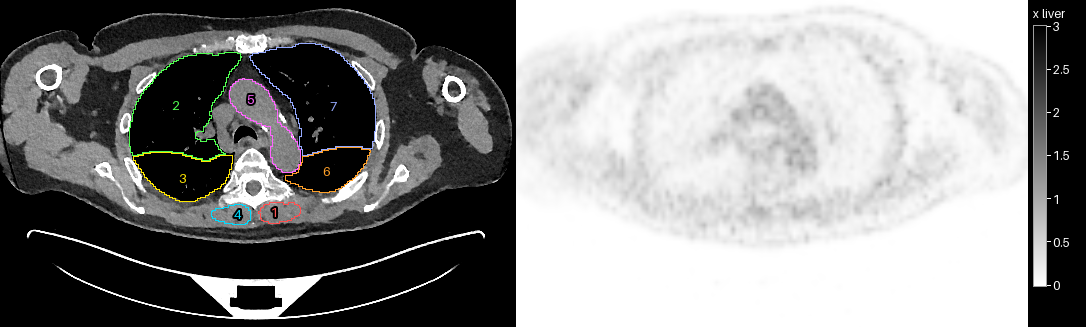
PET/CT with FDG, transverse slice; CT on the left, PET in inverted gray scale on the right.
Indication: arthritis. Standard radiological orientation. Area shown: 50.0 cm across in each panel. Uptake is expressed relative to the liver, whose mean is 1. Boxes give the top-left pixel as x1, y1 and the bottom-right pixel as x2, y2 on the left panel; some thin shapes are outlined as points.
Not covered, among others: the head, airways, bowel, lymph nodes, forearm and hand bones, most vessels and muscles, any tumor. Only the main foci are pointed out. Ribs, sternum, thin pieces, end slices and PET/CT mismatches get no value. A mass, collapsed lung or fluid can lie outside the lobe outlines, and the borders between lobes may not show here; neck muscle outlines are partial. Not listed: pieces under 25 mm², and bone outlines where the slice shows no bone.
Chest.
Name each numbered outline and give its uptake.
1: left deep back muscles, mean uptake 0.6 times the liver's
2: right upper lobe, mean uptake 0.2 times the liver's
3: right lower lobe, mean uptake 0.2 times the liver's
4: right deep back muscles, mean uptake 0.6 times the liver's
5: aorta, mean uptake 0.7 times the liver's
6: left lower lobe, mean uptake 0.1 times the liver's
7: left upper lobe, mean uptake 0.2 times the liver's
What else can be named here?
Left humerus: x1=444 y1=75 x2=466 y2=102; mean uptake 0.1 times the liver's
Right humerus: x1=35 y1=64 x2=62 y2=89; mean uptake 0.4 times the liver's
Left scapula: outline 401,165 404,165 407,170 406,181 396,181 391,184 383,200 374,209 365,211 367,205 375,204 381,198 393,180 396,170
Right scapula: outline 103,162 109,165 112,177 124,191 129,203 135,207 142,207 143,212 135,211 129,206 126,199 122,197 120,187 111,178 98,174 96,165
Sternum: x1=232 y1=34 x2=269 y2=52
Vertebrae (parts of two levels): x1=238 y1=149 x2=266 y2=164 and outline 238,167 263,170 266,183 286,197 281,195 264,201 254,211 248,204 233,203 226,197 223,204 219,204 224,196 238,189
Right ribs: x1=137 y1=71 x2=156 y2=92 and x1=120 y1=113 x2=130 y2=130 and x1=124 y1=156 x2=140 y2=187 and x1=225 y1=173 x2=236 y2=190
Left ribs: x1=351 y1=60 x2=373 y2=87 and x1=375 y1=119 x2=384 y2=147 and outline 366,170 368,171 368,173 367,174 367,178 365,179 364,183 361,184 360,186 358,187 357,189 351,194 351,195 349,195 347,197 347,198 343,198 342,200 332,200 331,201 324,201 324,199 326,199 327,198 327,200 328,201 331,201 332,199 334,199 335,197 339,196 341,193 341,191 345,189 346,185 347,185 349,183 349,182 353,181 355,177 356,177 358,175 358,174 360,174 362,173 363,171 365,171 and x1=268 y1=172 x2=292 y2=193